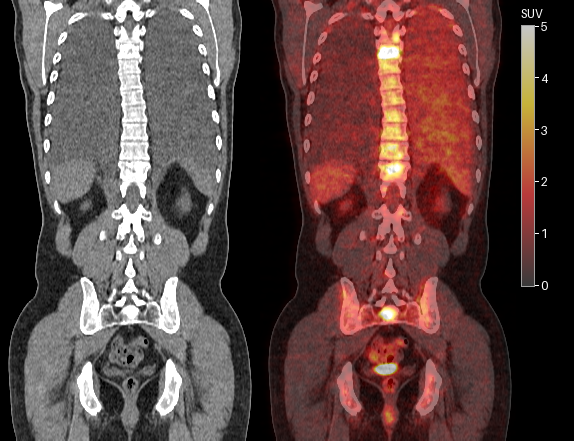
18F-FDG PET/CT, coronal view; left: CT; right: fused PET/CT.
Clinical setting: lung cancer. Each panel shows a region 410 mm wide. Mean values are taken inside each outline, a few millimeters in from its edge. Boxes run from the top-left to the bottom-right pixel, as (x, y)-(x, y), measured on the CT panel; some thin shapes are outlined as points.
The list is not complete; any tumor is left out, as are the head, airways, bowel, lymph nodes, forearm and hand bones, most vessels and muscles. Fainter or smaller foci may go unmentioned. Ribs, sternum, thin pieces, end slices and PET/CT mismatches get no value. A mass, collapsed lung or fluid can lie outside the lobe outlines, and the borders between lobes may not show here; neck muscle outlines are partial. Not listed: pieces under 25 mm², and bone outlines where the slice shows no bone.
The plane lies in the back part of the trunk.
The left kidney is at (177, 193)-(190, 211). Right kidney at (80, 201)-(89, 209). Liver, (51, 158)-(94, 202), SUVmean 1.8. Spleen (180, 160)-(212, 194): SUVmean 2.0. Left deep back muscles, (136, 242)-(175, 288) and (135, 0)-(141, 3), SUVmean 0.6. The right deep back muscles are at (88, 240)-(124, 292) and (111, 0)-(122, 7), SUVmean 0.7. Left gluteus maximus (191, 317)-(231, 440): SUVmean 0.5. Right gluteus maximus, (26, 312)-(69, 440), SUVmean 0.5. Left gluteus medius, (176, 281)-(200, 335), SUVmean 0.6. Right gluteus medius, (60, 281)-(82, 331), SUVmean 0.8. The right psoas is at (111, 193)-(114, 205). Left ilium, (160, 276)-(179, 333), SUVmean 1.6. The left hip bone is at (156, 360)-(180, 414), SUVmean 1.3. Right ilium, (80, 278)-(98, 333), SUVmean 1.8. The right hip bone is at (76, 362)-(100, 414), SUVmean 1.3. Sacrum (98, 295)-(161, 327) and (115, 297)-(124, 305): SUVmean 1.7 outside the focus. Left scapula: outline (195, 0) (208, 0) (207, 12) (209, 13) (217, 47) (217, 85) (214, 83) (216, 76) (216, 47) (213, 30) (205, 9). The right scapula is at outline (45, 0) (59, 2) (61, 7) (47, 19) (43, 58) (45, 80) (43, 83) (42, 54) (46, 22), SUVmean 1.0. Vertebrae (parts of 16 levels), (106, 0)-(110, 3) and (117, 0)-(138, 12) and (145, 0)-(149, 1) and (133, 11)-(143, 20) and (115, 13)-(124, 22) and (119, 26)-(139, 42) and (118, 45)-(138, 57) and (118, 60)-(139, 74) and (119, 75)-(141, 89) and (120, 90)-(144, 106) and (122, 107)-(146, 121) and (120, 124)-(147, 140) and (120, 143)-(147, 159) and (118, 161)-(149, 181) and (120, 182)-(127, 196) and (138, 182)-(145, 196) and (111, 205)-(151, 234) and (116, 225)-(122, 239) and (138, 227)-(143, 241) and (100, 231)-(103, 237) and (124, 235)-(135, 252) and (154, 235)-(160, 243) and (116, 251)-(119, 258) and (140, 253)-(143, 258) and (125, 259)-(133, 277) and (122, 280)-(135, 292), SUVmean 2.6 away from the foci. Right ribs: (69, 13)-(86, 23) and (103, 13)-(112, 18) and (114, 26)-(118, 37) and (58, 32)-(66, 44) and (115, 39)-(118, 46) and (53, 53)-(59, 63) and (50, 71)-(56, 82) and (48, 92)-(53, 104) and (45, 114)-(50, 125) and (43, 141)-(48, 151) and (46, 171)-(48, 181) and (54, 201)-(59, 213). Left ribs: (145, 9)-(153, 16) and (180, 9)-(192, 18) and (140, 26)-(144, 35) and (193, 26)-(201, 37) and (140, 41)-(142, 50) and (198, 45)-(204, 55) and (203, 64)-(208, 74) and (208, 86)-(213, 98) and (212, 111)-(218, 123) and (216, 137)-(220, 149) and (216, 169)-(220, 181) and (207, 203)-(212, 213).
A focus of increased uptake lies at the edge of the spine, at (117, 45)-(141, 61); peak above SUV 5, the top of the scale. Focal uptake in the sacrum, at (120, 310)-(132, 318): peak above SUV 5, the top of the scale. There is a focus of increased uptake in the spine (peak above SUV 5, the top of the scale), at (125, 163)-(140, 174). A focus of increased uptake lies in the spine, at (127, 144)-(135, 149); peak SUV 4.6 in this picture.
There is increased uptake at (115, 364)-(135, 374) (peak above SUV 5, the top of the scale).